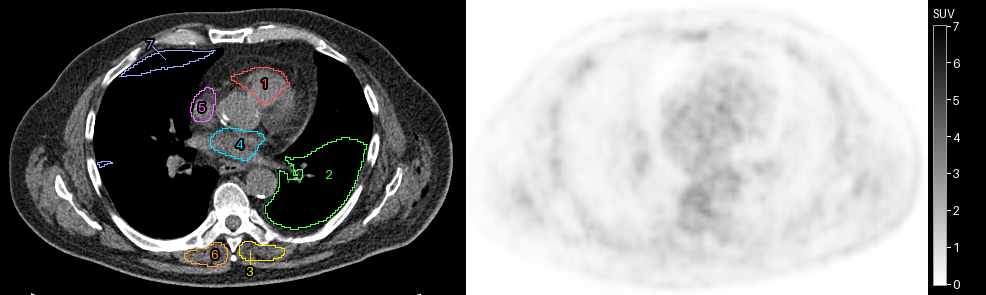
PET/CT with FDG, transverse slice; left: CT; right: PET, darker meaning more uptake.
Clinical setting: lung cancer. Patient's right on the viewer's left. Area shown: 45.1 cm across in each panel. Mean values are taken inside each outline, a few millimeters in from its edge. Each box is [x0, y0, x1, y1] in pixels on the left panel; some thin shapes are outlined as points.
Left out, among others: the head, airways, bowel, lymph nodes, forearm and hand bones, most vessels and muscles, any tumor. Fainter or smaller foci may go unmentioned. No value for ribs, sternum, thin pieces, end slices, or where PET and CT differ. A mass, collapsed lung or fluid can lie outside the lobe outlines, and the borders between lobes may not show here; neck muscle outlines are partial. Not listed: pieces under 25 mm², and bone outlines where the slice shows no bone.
Chest.
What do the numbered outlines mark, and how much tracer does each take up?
1: right ventricle, mean SUV 1.3
2: lower lobe of the left lung, mean SUV 0.5
3: left paraspinal muscles, mean SUV 0.7
4: left atrium, mean SUV 1.6
5: right atrium, mean SUV 1.1
6: right paraspinal muscles, mean SUV 0.9
7: upper lobe of the right lung
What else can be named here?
Lower lobe of the right lung: [99, 156, 217, 238]; mean SUV 0.5
Middle lobe of the right lung: [94, 50, 221, 161]; mean SUV 0.4
Upper lobe of the left lung: [284, 53, 372, 158]; mean SUV 0.4
Heart muscle: [262, 87, 300, 129]; mean SUV 1.2
Aorta: [216, 94, 255, 129] and [245, 168, 278, 198]; mean SUV 1.7
Left scapula: outline 398,169 401,171 401,179 396,190 385,199 377,213 364,222 384,199 387,185
Right scapula: outline 57,177 62,180 75,207 95,222 99,228 90,225 68,200 57,193 55,189
Sternum: [208, 28, 244, 42]
Vertebrae (parts of two levels): outline 224,184 235,184 243,191 249,208 247,220 266,234 266,243 259,243 246,230 238,232 241,216 230,213 223,221 229,232 219,232 207,246 199,246 205,234 219,221 214,193 and [225, 236, 241, 250]; mean SUV 2.4
Right ribs: outline 136,50 133,58 127,61 129,66 114,76 109,83 102,84 108,71 112,70 125,57 and [85, 113, 93, 140] and [88, 159, 100, 196] and outline 211,212 215,216 212,225 194,246 186,249 145,249 134,243 114,220 115,216 145,238 175,241 197,230
Left ribs: [318, 40, 346, 63] and [365, 87, 377, 113] and [367, 134, 378, 166] and outline 359,188 357,200 343,220 317,240 298,243 270,239 265,229 251,219 253,211 283,237 306,238 334,218